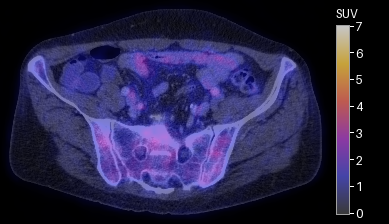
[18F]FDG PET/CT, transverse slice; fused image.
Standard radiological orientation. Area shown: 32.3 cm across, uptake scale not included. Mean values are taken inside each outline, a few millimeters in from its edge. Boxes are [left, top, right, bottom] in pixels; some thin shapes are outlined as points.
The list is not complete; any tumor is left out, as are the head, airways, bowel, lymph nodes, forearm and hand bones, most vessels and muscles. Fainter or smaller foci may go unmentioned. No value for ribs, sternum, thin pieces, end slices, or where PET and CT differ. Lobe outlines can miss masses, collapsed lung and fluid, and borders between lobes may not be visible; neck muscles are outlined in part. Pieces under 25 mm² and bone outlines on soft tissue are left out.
The slice passes through the pelvis.
| Structure | Location | Uptake |
|---|---|---|
| left iliac artery | [211, 87, 219, 95] | - |
| right iliac artery | [122, 87, 129, 95] | - |
| left iliac vein | [197, 102, 209, 115] | - |
| right iliac vein | [127, 93, 136, 106] | - |
| right deep back muscles | [127, 184, 149, 195] | - |
| left gluteus maximus | outline 288,140 295,140 296,152 284,166 233,189 222,189 240,165 255,161 | SUVmean about 0.6 |
| right gluteus maximus | [56, 142, 98, 184] | SUVmean about 0.6 |
| left gluteus medius | outline 293,80 301,84 306,96 298,124 263,149 241,160 233,160 234,150 251,128 284,106 | SUVmean about 0.6 |
| right gluteus medius | [30, 80, 93, 153] | SUVmean about 0.7 |
| left gluteus minimus | [247, 97, 279, 127] | - |
| left iliopsoas | [211, 80, 273, 123] | SUVmean about 0.9 |
| right iliopsoas | [54, 80, 122, 116] | SUVmean about 0.8 |
| left ilium | outline 283,57 289,57 295,66 284,74 273,102 239,128 221,177 202,187 200,181 203,167 207,166 214,127 235,122 264,103 273,92 | SUVmean about 1.9 |
| right ilium | outline 39,54 50,83 59,93 91,117 110,120 109,139 119,171 115,185 108,183 97,168 93,134 85,117 40,83 28,68 30,60 | SUVmean about 1.9 |
| sacrum | [111, 120, 212, 193] | SUVmean about 1.8 |